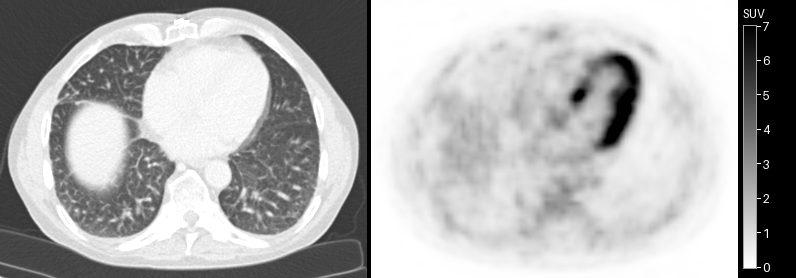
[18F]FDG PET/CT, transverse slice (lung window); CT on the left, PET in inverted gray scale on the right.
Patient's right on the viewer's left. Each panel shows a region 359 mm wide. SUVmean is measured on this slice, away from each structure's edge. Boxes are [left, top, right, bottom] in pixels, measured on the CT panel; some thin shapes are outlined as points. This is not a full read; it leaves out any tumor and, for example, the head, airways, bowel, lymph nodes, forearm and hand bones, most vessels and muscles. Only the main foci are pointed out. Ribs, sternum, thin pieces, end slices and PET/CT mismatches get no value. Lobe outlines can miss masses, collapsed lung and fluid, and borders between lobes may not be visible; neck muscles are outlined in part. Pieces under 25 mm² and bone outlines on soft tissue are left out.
Lower chest and upper abdomen.
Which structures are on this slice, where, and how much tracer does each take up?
On this slice:
- Liver: [72, 107, 119, 178]; SUVmean 2.0
- Left lower lobe: [218, 124, 319, 235]; SUVmean 0.7, well below the liver
- Right lower lobe: [49, 102, 174, 238]; SUVmean 1.0, below the liver
- Right middle lobe: [58, 44, 169, 120]; SUVmean 1.0, below the liver
- Left upper lobe: outline 240,35 259,39 296,70 308,93 316,124 280,124 259,135 260,119 266,117 263,112 271,100 270,87 276,85 277,78 271,74 273,65 268,60 269,55 264,51 253,51; SUVmean 0.7, well below the liver
- Myocardium: outline 240,53 259,56 266,65 268,98 251,131 240,140 227,141 227,136 240,128 258,103 261,92 258,67 249,60 236,63 214,97 197,106 193,106 193,101 218,70; SUVmean 6.0, well above the liver
- Left atrium: [167, 118, 225, 157]; SUVmean 1.6, below the liver
- Right atrium: [143, 73, 188, 134]; SUVmean 1.7, similar to the liver
- Left ventricle: [195, 61, 260, 137]; SUVmean 3.3, above the liver
- Right ventricle: [167, 45, 239, 101]; SUVmean 1.6, below the liver
- Aorta: [204, 161, 229, 188]; SUVmean 1.8, similar to the liver
- Left deep back muscles: [193, 235, 235, 257]; SUVmean 0.9
- Right deep back muscles: [147, 235, 183, 255]; SUVmean 1.0
- Sternum: [164, 21, 198, 43]
- Vertebrae (parts of two levels): [159, 171, 224, 240] and [187, 233, 196, 248]; SUVmean 2.5
- Right ribs: [64, 44, 98, 80] and [41, 113, 49, 144] and [44, 162, 52, 188] and outline 164,206 168,209 169,216 157,229 155,239 137,248 121,249 121,245 147,231 158,219 and [58, 207, 85, 240]
- Left ribs: [267, 39, 294, 66] and [313, 99, 323, 129] and [320, 152, 326, 178] and [295, 198, 319, 232] and outline 214,206 234,229 263,241 266,245 249,246 229,239 212,217